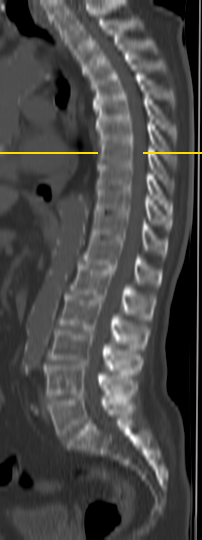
Sagittal CT along the spine; the yellow line, broken over the vertebra, marks the level of the next picture.
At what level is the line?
The slice is at T8.
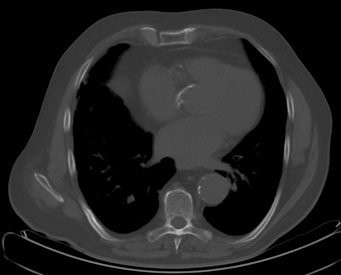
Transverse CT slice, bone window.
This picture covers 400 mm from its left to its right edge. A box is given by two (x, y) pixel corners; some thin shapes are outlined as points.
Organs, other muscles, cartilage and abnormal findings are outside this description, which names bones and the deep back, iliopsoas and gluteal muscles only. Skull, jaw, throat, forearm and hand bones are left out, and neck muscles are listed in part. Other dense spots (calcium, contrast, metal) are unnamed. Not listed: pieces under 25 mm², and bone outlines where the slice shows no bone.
Structures:
- Part of T7: (174, 237)-(180, 248)
- T8 vertebra: (147, 189)-(207, 242)
- Left 5th rib: (259, 47)-(275, 64)
- Left 6th rib: (287, 95)-(293, 120)
- Left 7th rib: (284, 137)-(289, 164)
- Left 8th rib: outline (279, 191) (279, 198) (274, 211) (261, 231) (250, 240) (233, 243) (247, 236) (258, 227) (269, 212)
- Right 5th rib: (74, 59)-(91, 88)
- Right 6th rib: (64, 109)-(69, 132)
- Right 7th rib: (68, 151)-(74, 176)
- Right 8th rib: outline (81, 203) (91, 212) (97, 224) (108, 235) (118, 240) (109, 240) (101, 236) (88, 220)
- Sternum: (158, 30)-(188, 45)
- Right scapula: outline (36, 173) (42, 175) (47, 180) (53, 191) (61, 197) (62, 201) (55, 198) (39, 183) (34, 175)
- Left deep back muscles: (182, 237)-(216, 252)
- Right deep back muscles: (137, 236)-(172, 252)